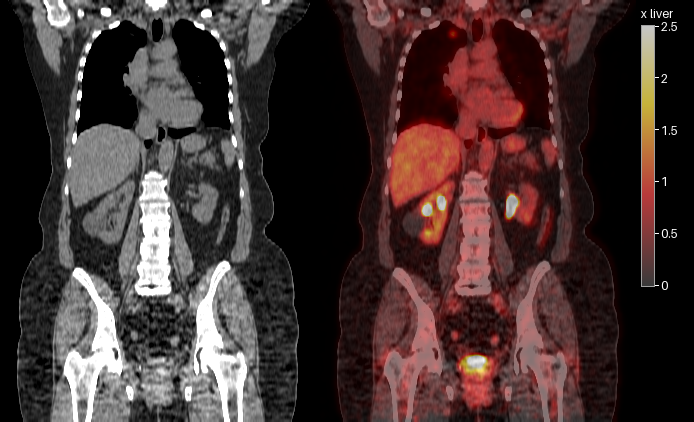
FDG PET/CT, coronal slice; left: CT; right: fused PET/CT.
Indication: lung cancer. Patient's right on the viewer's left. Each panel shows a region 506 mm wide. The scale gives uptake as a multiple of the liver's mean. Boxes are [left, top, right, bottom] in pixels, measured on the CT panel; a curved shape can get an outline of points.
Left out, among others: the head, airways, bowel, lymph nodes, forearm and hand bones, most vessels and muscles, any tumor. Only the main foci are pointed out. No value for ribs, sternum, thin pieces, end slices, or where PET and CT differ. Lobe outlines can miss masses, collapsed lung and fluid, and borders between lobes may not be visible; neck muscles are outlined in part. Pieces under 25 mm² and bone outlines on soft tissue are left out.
The plane lies in the middle of the trunk.
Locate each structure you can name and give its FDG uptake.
Structures:
- Left adrenal gland: [181, 159, 184, 165]
- Right adrenal gland: [131, 163, 138, 174]
- Left kidney: [192, 184, 217, 224]
- Right kidney: [85, 181, 134, 243]; mean uptake 0.9 times the liver's
- Liver: [69, 125, 140, 208]; here 1.1 times the whole liver's mean
- Left lower lobe: [202, 109, 228, 127] and [169, 128, 193, 137]; mean uptake 0.2 times the liver's
- Right lower lobe: [78, 100, 135, 133] and [147, 141, 149, 146]; mean uptake 0.3 times the liver's
- Right middle lobe: [82, 81, 135, 108]; mean uptake 0.3 times the liver's
- Left upper lobe: [173, 19, 228, 112]; mean uptake 0.2 times the liver's
- Right upper lobe: [82, 22, 145, 87]; mean uptake 0.2 times the liver's
- Pancreas: [201, 153, 218, 171]
- Spleen: [221, 141, 234, 165]; mean uptake 0.6 times the liver's
- Stomach: [181, 134, 205, 152]; mean uptake 0.8 times the liver's
- Myocardium: outline 183,88 192,91 195,99 201,103 201,118 195,124 191,124 190,127 173,127 172,122 185,122 186,119 190,119 194,115 194,106 190,100 186,96 181,96 180,91
- Left atrium: [145, 88, 178, 121]; mean uptake 0.7 times the liver's
- Right atrium: [141, 109, 153, 124]
- Left ventricle: [173, 94, 193, 121]; mean uptake 0.7 times the liver's
- Aorta: [158, 141, 172, 171] and [152, 44, 176, 58]; mean uptake 0.7 times the liver's
- Left iliac vein: [169, 294, 183, 308]
- Inferior vena cava: [135, 116, 155, 140]; mean uptake 0.7 times the liver's
- Pulmonary artery: [149, 63, 176, 77]; mean uptake 0.7 times the liver's
- Left gluteus medius: [218, 272, 253, 349]; mean uptake 0.2 times the liver's
- Right gluteus medius: [55, 278, 85, 358]; mean uptake 0.3 times the liver's
- Left gluteus minimus: outline 215,303 217,315 228,337 234,344 234,349 228,349 218,330 218,325 214,318
- Right gluteus minimus: outline 89,300 96,309 97,327 89,346 86,346 85,349 79,349 77,352 75,347 81,343 84,334 87,333 89,324 87,303; mean uptake 0.3 times the liver's
- Left psoas: [171, 206, 190, 274]; mean uptake 0.2 times the liver's
- Left iliacus: [192, 278, 208, 308]
- Right psoas: [120, 203, 138, 280]; mean uptake 0.3 times the liver's
- Right iliopsoas: [94, 278, 116, 308]; mean uptake 0.3 times the liver's
- Left ilium and acetabulum: outline 220,263 228,263 230,268 218,281 212,297 211,312 212,321 214,322 215,330 220,334 222,346 215,346 214,349 207,349 203,353 201,358 206,366 206,371 202,371 200,368 196,374 194,371 194,353 198,337 197,309 199,303 207,296 210,290 211,278; mean uptake 0.4 times the liver's
- Left inferior pubic (ischiopubic) ramus and ischium: [184, 388, 190, 399]
- Right ilium and acetabulum: outline 74,269 82,269 88,275 94,290 112,313 121,371 111,371 109,368 111,362 110,352 107,352 106,349 93,349 92,344 98,327 98,309 87,288 84,287 80,280 74,277; mean uptake 0.5 times the liver's
- Right inferior pubic (ischiopubic) ramus and ischium: [126, 384, 132, 399]
- Sacrum: [139, 288, 166, 296]
- Left clavicle: [202, 9, 210, 18]
- Right clavicle: [102, 9, 110, 15]
- Left femur: [200, 344, 246, 421]; mean uptake 0.3 times the liver's
- Right femur: [65, 347, 113, 421]; mean uptake 0.4 times the liver's
- Left humerus: [261, 0, 269, 5]
- Right humerus: [44, 0, 69, 27]; mean uptake 0.3 times the liver's
- Right scapula: [78, 9, 83, 15]
- Vertebrae (parts of 7 levels): [146, 0, 165, 8] and [145, 172, 160, 177] and [140, 181, 166, 199] and [140, 200, 168, 221] and [143, 222, 169, 240] and [140, 241, 168, 262] and [138, 263, 169, 283]; mean uptake 0.6 times the liver's
- Right ribs: [110, 22, 118, 27] and [92, 31, 99, 37] and [86, 44, 90, 52] and [80, 56, 85, 65] and [78, 72, 82, 80] and [77, 91, 80, 99] and [76, 109, 78, 121] and [73, 134, 75, 143] and [67, 156, 70, 168] and [65, 184, 67, 193]
- Left ribs: [194, 22, 202, 30] and [211, 31, 218, 37] and [220, 44, 225, 49] and [224, 59, 229, 68] and [228, 75, 231, 83] and [228, 91, 231, 102] and [229, 113, 232, 121] and [232, 138, 236, 146] and [239, 159, 242, 168] and [240, 188, 242, 196]
Increased uptake in or close to the left kidney lies at [186, 194, 197, 218]; peak above 2.5 times the liver's mean, the top of the scale. On PET there is increased uptake at [102, 203, 112, 215] and [117, 197, 124, 208], in or next to the right kidney (highest among them: peak above 2.5 times the liver's mean, the top of the scale).
There is also increased uptake at [146, 356, 165, 368] (peak above 2.5 times the liver's mean, the top of the scale).